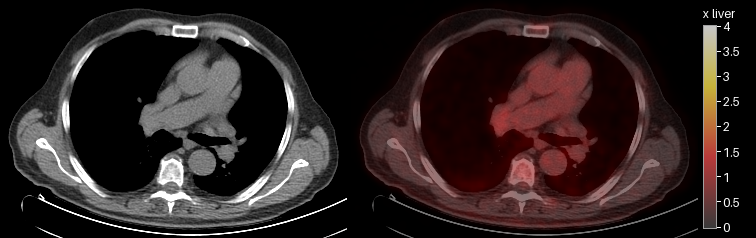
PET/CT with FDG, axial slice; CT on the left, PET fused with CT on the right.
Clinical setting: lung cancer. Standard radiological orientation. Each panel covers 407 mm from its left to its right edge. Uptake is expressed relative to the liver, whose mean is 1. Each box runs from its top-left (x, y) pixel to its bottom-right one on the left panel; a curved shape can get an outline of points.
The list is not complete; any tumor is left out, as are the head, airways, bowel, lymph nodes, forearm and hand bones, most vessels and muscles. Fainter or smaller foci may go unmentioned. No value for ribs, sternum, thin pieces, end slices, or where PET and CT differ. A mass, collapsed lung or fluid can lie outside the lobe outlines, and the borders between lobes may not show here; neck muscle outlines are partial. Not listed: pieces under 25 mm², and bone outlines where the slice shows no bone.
Chest.
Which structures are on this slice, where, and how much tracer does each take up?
Left lower lobe (194, 160) to (257, 196): mean uptake 0.5 times the liver's. The right lower lobe is at (72, 130) to (180, 191), mean uptake 0.4 times the liver's. The left upper lobe is at (220, 38) to (287, 175), mean uptake 0.2 times the liver's. Right upper lobe (70, 32) to (197, 136): mean uptake 0.2 times the liver's. Aorta, (176, 66) to (206, 93) and (188, 149) to (215, 175), mean uptake 0.8 times the liver's. Pulmonary artery, outline (220, 60) (230, 62) (236, 76) (214, 109) (175, 128) (150, 126) (153, 116) (200, 97) (206, 88) (212, 65) and (224, 147) to (235, 159) and (207, 129) to (212, 133), mean uptake 0.8 times the liver's. Left deep back muscles (175, 201) to (207, 215): mean uptake 0.4 times the liver's. The right deep back muscles are at (132, 198) to (166, 214), mean uptake 0.4 times the liver's. The left scapula is at outline (298, 160) (303, 160) (307, 163) (306, 165) (295, 167) (288, 178) (277, 189) (249, 203) (251, 199) (267, 193) (280, 184) (289, 175) (294, 162). Right scapula: outline (40, 138) (43, 138) (53, 149) (62, 168) (69, 174) (77, 176) (81, 181) (74, 179) (63, 171) (60, 168) (55, 155) (49, 149) (37, 144) (37, 140). Sternum: (172, 25) to (197, 37). Vertebrae (parts of two levels) (158, 159) to (182, 185) and outline (159, 191) (169, 195) (184, 193) (196, 200) (194, 203) (182, 197) (170, 201) (161, 196) (150, 197) (152, 194) and (168, 202) to (173, 211): mean uptake 0.9 times the liver's. Right ribs at (72, 49) to (91, 79) and (62, 101) to (69, 129) and outline (70, 156) (76, 160) (92, 181) (95, 188) (104, 195) (103, 196) (83, 180) (72, 164). Left ribs: (285, 83) to (293, 110) and (278, 128) to (289, 156) and outline (262, 177) (267, 178) (255, 192) (240, 201) (231, 201) (235, 200) (252, 187).